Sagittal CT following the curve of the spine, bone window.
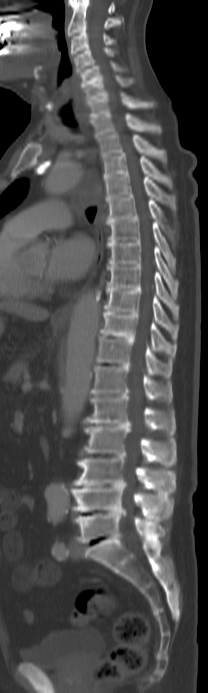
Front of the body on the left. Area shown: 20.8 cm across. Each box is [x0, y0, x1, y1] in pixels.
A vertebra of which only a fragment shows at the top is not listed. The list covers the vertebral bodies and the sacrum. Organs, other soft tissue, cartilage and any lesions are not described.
The vertebral bodies shown are:
C2: [68, 0, 88, 35] (cut by the top edge)
C3: [71, 34, 88, 50]
C4: [75, 52, 93, 68]
C5: [81, 67, 99, 83]
C6: [85, 81, 103, 98]
C7: [90, 99, 107, 115]
T1: [93, 116, 112, 134]
T2: [100, 135, 119, 153]
T3: [104, 156, 126, 174]
T4: [105, 177, 130, 197]
T5: [108, 198, 135, 218]
T6: [111, 219, 140, 239]
T7: [111, 243, 141, 263]
T8: [111, 267, 141, 287]
T9: [108, 291, 140, 311]
T10: [104, 312, 136, 338]
T11: [98, 339, 131, 364]
T12: [95, 366, 126, 392]
L1: [94, 399, 127, 427]
L2: [87, 429, 124, 452]
L3: [81, 458, 123, 485]
L4: [75, 486, 121, 509]
L5: [78, 513, 118, 541]
Sacrum and coccyx: [85, 534, 180, 683]